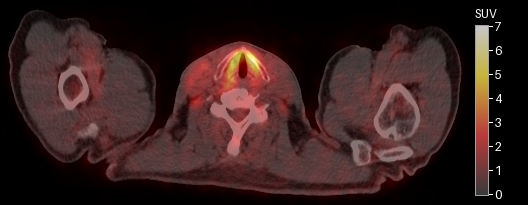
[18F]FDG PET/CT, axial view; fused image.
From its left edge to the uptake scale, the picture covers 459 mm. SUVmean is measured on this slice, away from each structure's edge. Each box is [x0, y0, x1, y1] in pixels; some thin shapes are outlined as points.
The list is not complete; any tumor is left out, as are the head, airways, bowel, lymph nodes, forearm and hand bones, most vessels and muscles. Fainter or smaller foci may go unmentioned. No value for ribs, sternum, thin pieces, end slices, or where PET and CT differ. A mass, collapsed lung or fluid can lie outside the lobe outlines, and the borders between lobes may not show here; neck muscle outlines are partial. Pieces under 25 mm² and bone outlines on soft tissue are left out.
Middle of the neck.
[{"structure": "left paraspinal muscles (part)", "location": "[246, 137, 264, 157]", "uptake": "mean SUV 1.0"}, {"structure": "right paraspinal muscles (part)", "location": "[205, 135, 220, 150]"}, {"structure": "left clavicle", "location": "[350, 140, 370, 163]", "uptake": "mean SUV 0.6"}, {"structure": "left humerus", "location": "[374, 83, 420, 143]", "uptake": "mean SUV 0.7"}, {"structure": "right humerus", "location": "[59, 66, 88, 110]", "uptake": "mean SUV 0.9"}, {"structure": "left scapula", "location": "[378, 143, 412, 161]", "uptake": "mean SUV 0.7"}, {"structure": "right scapula", "location": "[78, 124, 97, 136]"}, {"structure": "cervical vertebrae (parts of two levels)", "location": "[226, 89, 247, 101] and outline 223,94 234,102 244,102 251,95 255,108 267,105 264,121 252,121 240,135 236,154 228,151 234,134 231,125 225,117 215,116 211,111 212,103 223,104", "uptake": "mean SUV 1.4"}]
There is a focus of increased uptake in the middle of the neck, near the midline, in front of the spine (SUV up to 6.4 here), at [223, 49, 260, 89].